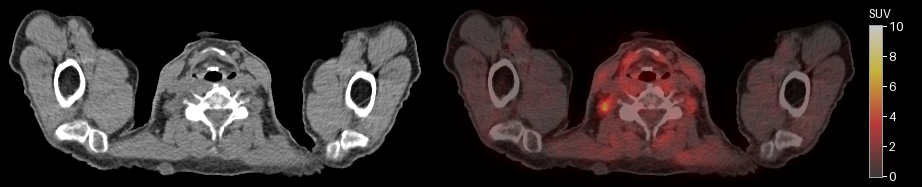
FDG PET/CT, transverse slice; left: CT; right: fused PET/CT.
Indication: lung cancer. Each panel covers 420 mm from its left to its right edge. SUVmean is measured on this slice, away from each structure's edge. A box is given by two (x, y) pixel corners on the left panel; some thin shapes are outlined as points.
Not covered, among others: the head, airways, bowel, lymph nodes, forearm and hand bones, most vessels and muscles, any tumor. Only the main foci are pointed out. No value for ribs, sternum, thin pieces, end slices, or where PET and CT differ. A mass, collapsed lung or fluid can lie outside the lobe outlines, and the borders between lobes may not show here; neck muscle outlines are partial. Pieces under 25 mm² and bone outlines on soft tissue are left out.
The slice passes through the lower neck.
| Structure | Location | Uptake |
|---|---|---|
| left deep back muscles (part) | (225, 134)-(242, 150) | - |
| right deep back muscles (part) | (180, 132)-(204, 150) | SUVmean 1.6 |
| left clavicle | (330, 143)-(339, 154) | - |
| right clavicle | (88, 130)-(106, 149) | SUVmean 0.5 |
| left humerus | (346, 70)-(375, 116) | SUVmean 0.3 |
| right humerus | (54, 58)-(84, 106) | SUVmean 0.5 |
| left scapula | (341, 131)-(366, 148) | SUVmean 0.6 |
| right scapula | (57, 120)-(90, 141) | SUVmean 0.5 |
| cervical vertebrae (parts of two levels) | outline (214, 84) (227, 89) (229, 97) (239, 91) (236, 102) (247, 100) (236, 110) (244, 108) (247, 116) (226, 123) (220, 136) (220, 128) (234, 109) (205, 108) (202, 113) (216, 132) (215, 139) (212, 139) (207, 123) (186, 117) (186, 112) (198, 112) (199, 108) (188, 108) (183, 101) (196, 106) (200, 100) (194, 95) (204, 97) and (186, 108)-(198, 111) | SUVmean 1.1 |
Focal uptake in the lower neck, far right of the midline, at (165, 96)-(180, 114): peak SUV 5.7 in this picture. There is a focus of increased uptake in the lower neck, right of the midline, in front of the spine (peak SUV 3.4 in this picture), at (186, 53)-(203, 71). A focus of increased uptake lies in the lower neck, left of the midline, next to the spine, at (226, 81)-(236, 91); peak SUV 3.1 in this picture. There is a focus of increased uptake in the lower neck, right of the midline, beside the spine (peak SUV 3.0 in this picture), at (187, 77)-(200, 92). Focal uptake in the lower neck, left of the midline, beside the spine, at (253, 98)-(259, 110): peak SUV 2.8 in this picture.